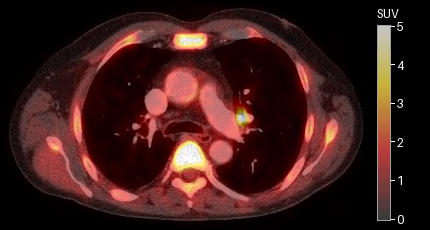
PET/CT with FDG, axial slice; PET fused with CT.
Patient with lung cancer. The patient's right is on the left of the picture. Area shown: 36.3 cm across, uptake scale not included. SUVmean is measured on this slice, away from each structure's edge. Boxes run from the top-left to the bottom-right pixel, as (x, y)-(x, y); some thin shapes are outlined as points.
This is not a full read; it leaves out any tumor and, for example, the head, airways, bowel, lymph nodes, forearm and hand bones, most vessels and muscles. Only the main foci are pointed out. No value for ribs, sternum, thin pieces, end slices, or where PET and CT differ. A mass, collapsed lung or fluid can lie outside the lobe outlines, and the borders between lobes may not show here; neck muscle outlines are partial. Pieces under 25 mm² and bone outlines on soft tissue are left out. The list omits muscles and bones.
Chest.
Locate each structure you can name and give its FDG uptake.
On this slice:
Lower lobe of the left lung: (217, 142)-(298, 192); mean SUV 0.5
Lower lobe of the right lung: (148, 167)-(162, 181)
Upper lobe of the left lung: (216, 39)-(306, 147); mean SUV 0.4
Upper lobe of the right lung: (83, 45)-(173, 187); mean SUV 0.4
Aorta: (166, 70)-(198, 102) and (210, 140)-(232, 162); mean SUV 1.5
Pulmonary artery: (202, 85)-(238, 136); mean SUV 1.4
There is a focus of increased uptake in the spine (peak above the display maximum of SUV 5), at (175, 143)-(202, 166). There is a focus of increased uptake in the chest, left of the midline, next to the upper lobe of the left lung and the pulmonary artery (peak above the display maximum of SUV 5), at (236, 108)-(248, 126). A focus of increased uptake lies in the sternum, at (179, 37)-(202, 44); peak above the display maximum of SUV 5. A focus of increased uptake lies in the chest, near the midline, next to the spine, at (184, 140)-(201, 149); SUV up to 3.3 here. A focus of increased uptake lies in the chest, near the midline, next to the spine, at (180, 167)-(195, 171); SUV up to 3.2 here. Uptake next to a vertebra can come from degenerative change or muscle, though infection, inflammation or a tumor can look alike.